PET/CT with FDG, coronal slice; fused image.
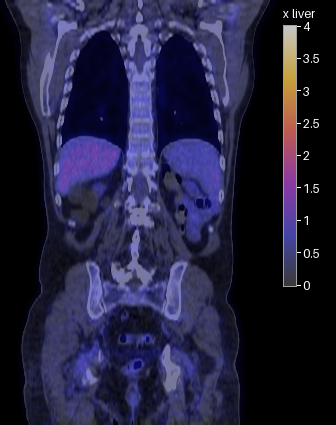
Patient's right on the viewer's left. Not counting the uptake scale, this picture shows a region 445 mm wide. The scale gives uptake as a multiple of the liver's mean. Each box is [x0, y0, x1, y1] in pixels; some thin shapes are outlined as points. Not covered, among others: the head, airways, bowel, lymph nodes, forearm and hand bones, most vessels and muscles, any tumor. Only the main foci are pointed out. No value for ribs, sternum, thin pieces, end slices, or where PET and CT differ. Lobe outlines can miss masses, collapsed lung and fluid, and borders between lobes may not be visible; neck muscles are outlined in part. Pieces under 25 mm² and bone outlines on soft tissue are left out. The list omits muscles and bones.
The plane lies in the back part of the trunk.
Right kidney: [90, 184, 106, 202]. Liver [56, 137, 119, 196]: mean uptake on this slice 1.0 times the whole liver's mean. The left lower lobe is at [157, 37, 219, 155], mean uptake 0.3 times the liver's. Right lower lobe, [62, 44, 127, 149], mean uptake 0.3 times the liver's. Left upper lobe at [173, 34, 179, 36]. Right upper lobe, [79, 31, 114, 58], mean uptake 0.2 times the liver's. The spleen is at [162, 141, 221, 196], mean uptake 0.8 times the liver's. Aorta: [159, 91, 164, 102].